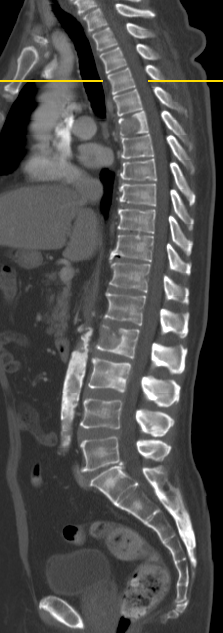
The yellow line on this side view shows where the following axial slice lies.
The slice is at T4.
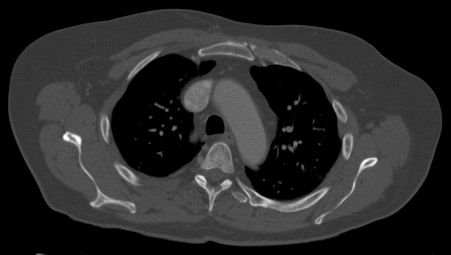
Transverse CT slice, bone window.
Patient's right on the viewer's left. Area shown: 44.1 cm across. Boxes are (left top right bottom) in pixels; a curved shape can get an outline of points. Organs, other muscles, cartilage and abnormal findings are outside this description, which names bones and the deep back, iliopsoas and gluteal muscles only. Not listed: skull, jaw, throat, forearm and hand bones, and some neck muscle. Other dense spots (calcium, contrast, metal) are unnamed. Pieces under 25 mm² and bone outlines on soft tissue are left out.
The T4 vertebra is at (201 142 234 173) and (195 177 229 210). The part of T5 is at (233 193 246 202) and (221 179 231 185) and (196 176 206 181). Left 2nd rib: (281 56 300 68). Left 3rd rib: (333 100 346 122). Left 4th rib at (342 134 352 159). The left 5th rib is at outline 238,181 278,205 297,202 322,188 328,190 304,209 282,212 250,203. Right 2nd rib: (128 51 160 78). Right 3rd rib: (101 116 107 142). Right 4th rib: (115 163 138 184). The sternum is at (200 41 253 60). Left scapula at outline 368,157 375,157 377,161 360,172 353,191 337,208 329,211 319,223 315,223 321,214 333,208 350,191 360,163. Right scapula at outline 66,131 80,136 81,162 98,187 110,197 133,202 136,206 133,212 116,203 97,207 89,204 96,195 96,188 80,166 77,148 63,139. The left deep back muscles are at (216 194 249 219). Right deep back muscles at (172 186 204 213).